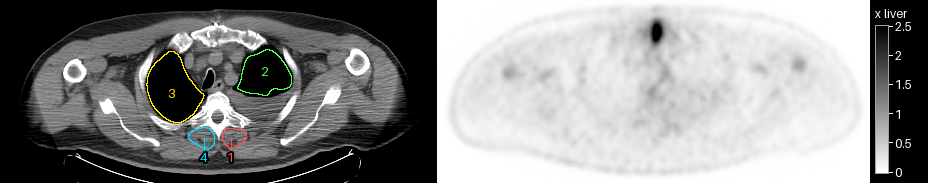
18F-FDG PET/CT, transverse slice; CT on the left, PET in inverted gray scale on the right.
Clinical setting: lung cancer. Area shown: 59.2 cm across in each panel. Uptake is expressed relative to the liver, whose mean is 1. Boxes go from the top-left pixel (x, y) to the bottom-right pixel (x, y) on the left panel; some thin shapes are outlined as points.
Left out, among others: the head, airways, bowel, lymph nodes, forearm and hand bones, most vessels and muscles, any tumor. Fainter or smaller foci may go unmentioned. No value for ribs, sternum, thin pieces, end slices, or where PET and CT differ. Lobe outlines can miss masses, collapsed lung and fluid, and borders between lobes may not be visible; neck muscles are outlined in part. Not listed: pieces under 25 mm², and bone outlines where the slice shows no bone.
Level of the thoracic inlet.
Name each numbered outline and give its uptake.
1: left paraspinal muscles, about 0.3 x liver
2: upper lobe of the left lung, about 0.3 x liver
3: upper lobe of the right lung, about 0.2 x liver
4: right paraspinal muscles, about 0.3 x liver
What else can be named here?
Left humerus: (345, 48) to (368, 74); about 0.6 x liver
Right humerus: (64, 58) to (86, 82); about 0.7 x liver
Left scapula: outline (332, 85) (340, 87) (335, 101) (325, 103) (318, 111) (315, 120) (302, 133) (288, 143) (282, 143) (282, 138) (294, 135) (314, 118)
Right scapula: outline (106, 97) (111, 101) (118, 115) (125, 117) (120, 119) (128, 129) (139, 136) (154, 138) (158, 144) (138, 139) (124, 129) (115, 113) (104, 112) (99, 101)
Sternum: (192, 24) to (240, 46)
Vertebrae (parts of two levels): (206, 92) to (229, 109) and outline (211, 109) (213, 110) (210, 118) (214, 124) (219, 125) (222, 122) (224, 110) (231, 118) (238, 120) (242, 127) (227, 125) (218, 135) (209, 125) (193, 128) (193, 124)
Right ribs: (172, 36) to (181, 52) and (139, 55) to (152, 88) and outline (203, 108) (206, 109) (205, 112) (192, 123) (187, 123) (175, 129) (159, 125) (152, 117) (155, 116) (170, 123) (182, 123) (199, 113)
Left ribs: (249, 35) to (263, 49) and (284, 50) to (296, 71) and (278, 97) to (294, 120) and (229, 108) to (251, 124)
There is a focus of increased uptake at the edge of the sternum (peak above the display maximum of 2.5 x liver), at (215, 20) to (225, 41).